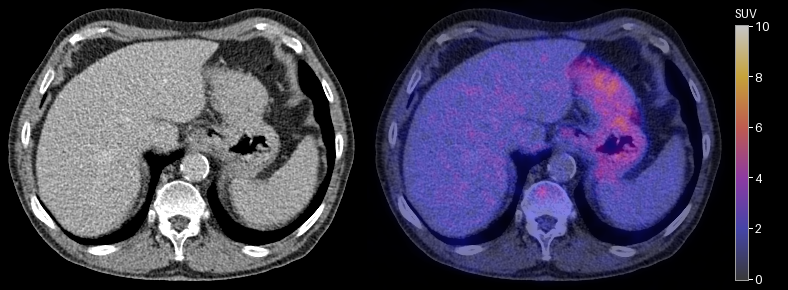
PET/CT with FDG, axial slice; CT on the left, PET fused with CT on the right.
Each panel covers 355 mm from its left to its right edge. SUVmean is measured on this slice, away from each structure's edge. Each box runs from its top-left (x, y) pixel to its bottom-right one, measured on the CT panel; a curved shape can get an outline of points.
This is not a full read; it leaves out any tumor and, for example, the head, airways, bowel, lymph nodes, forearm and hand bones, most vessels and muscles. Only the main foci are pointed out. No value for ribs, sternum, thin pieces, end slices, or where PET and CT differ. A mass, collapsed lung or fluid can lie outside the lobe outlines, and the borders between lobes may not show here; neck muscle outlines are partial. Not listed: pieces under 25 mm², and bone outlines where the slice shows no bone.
Level of the lung bases and upper abdomen.
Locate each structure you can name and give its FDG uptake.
| Structure | Location | Uptake |
|---|---|---|
| liver | (35, 39) to (218, 237) | SUVmean 2.1 |
| left lower lobe | outline (300, 61) (307, 64) (318, 79) (332, 122) (335, 157) (327, 187) (315, 211) (279, 240) (259, 244) (236, 240) (226, 234) (212, 211) (209, 188) (215, 191) (219, 206) (232, 222) (254, 232) (268, 233) (288, 227) (301, 218) (328, 175) (328, 145) (316, 115) (314, 99) (303, 89) | SUVmean 0.5 |
| right lower lobe | outline (172, 155) (179, 155) (159, 171) (147, 212) (136, 231) (121, 240) (95, 243) (97, 239) (121, 230) (142, 211) (154, 178) (149, 161) | - |
| spleen | (229, 136) to (318, 226) | SUVmean 1.9 |
| stomach | (200, 67) to (279, 180) | SUVmean 3.6; within 1 cm of its outline or inside it: peak SUV 5.5 in this picture |
| aorta | (180, 153) to (208, 180) | SUVmean 1.4 |
| inferior vena cava | (137, 138) to (156, 149) | - |
| left deep back muscles | (185, 238) to (245, 269) | SUVmean 0.9 |
| right deep back muscles | (114, 238) to (170, 267) | SUVmean 0.9 |
| vertebrae (parts of two levels) | (154, 181) to (204, 229) and outline (162, 230) (169, 232) (173, 230) (179, 235) (183, 230) (196, 230) (195, 235) (188, 235) (182, 242) (181, 260) (177, 260) (176, 247) (171, 239) (163, 234) | SUVmean 2.5 |
| right ribs | (40, 68) to (53, 92) and (22, 122) to (28, 143) and (31, 196) to (53, 227) and (150, 211) to (154, 218) and (88, 245) to (113, 254) | - |
| left ribs | (322, 79) to (332, 100) and (336, 133) to (342, 157) and (299, 204) to (324, 234) and (243, 247) to (268, 255) | - |